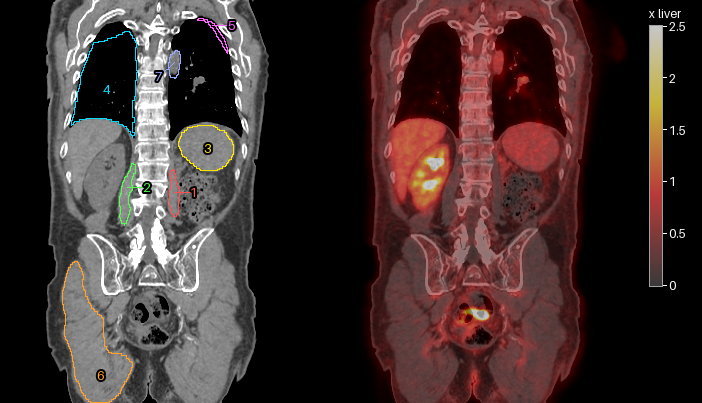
[18F]FDG PET/CT, coronal slice; CT on the left, PET fused with CT on the right.
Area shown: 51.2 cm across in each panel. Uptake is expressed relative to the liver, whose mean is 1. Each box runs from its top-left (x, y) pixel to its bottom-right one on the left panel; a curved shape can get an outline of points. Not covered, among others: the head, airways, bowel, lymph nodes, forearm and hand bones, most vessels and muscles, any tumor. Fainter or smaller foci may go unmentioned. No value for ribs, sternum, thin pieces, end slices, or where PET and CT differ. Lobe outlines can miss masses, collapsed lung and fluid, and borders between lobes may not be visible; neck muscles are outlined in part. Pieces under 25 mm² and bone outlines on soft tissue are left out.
The plane lies in the back part of the trunk.
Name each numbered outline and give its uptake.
1: left psoas, mean uptake 0.2 times the liver's
2: right psoas, mean uptake 0.2 times the liver's
3: spleen, mean uptake 0.7 times the liver's
4: right lower lobe, mean uptake 0.2 times the liver's
5: left upper lobe
6: right gluteus maximus, mean uptake 0.2 times the liver's
7: aorta
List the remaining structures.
Right kidney: (84, 145) to (125, 210); mean uptake 1.4 times the liver's
Liver: (68, 120) to (120, 201); mean uptake on this slice 1.0 times the whole liver's mean
Left lower lobe: (169, 19) to (241, 140); mean uptake 0.2 times the liver's
Right upper lobe: (94, 23) to (127, 41)
Left deep back muscles: (161, 1) to (180, 22); mean uptake 0.5 times the liver's
Right deep back muscles: (136, 1) to (156, 22); mean uptake 0.5 times the liver's
Left gluteus maximus: (167, 264) to (237, 402); mean uptake 0.3 times the liver's
Left gluteus medius: (199, 236) to (223, 301); mean uptake 0.2 times the liver's
Right gluteus medius: (79, 237) to (100, 294); mean uptake 0.2 times the liver's
Left ilium: (181, 227) to (213, 291); mean uptake 0.4 times the liver's
Right ilium: (86, 234) to (120, 294); mean uptake 0.4 times the liver's
Sacrum: (158, 251) to (180, 289) and (118, 256) to (139, 291) and (139, 264) to (164, 285); mean uptake 0.4 times the liver's
Left scapula: outline (217, 0) (233, 0) (227, 4) (227, 14) (230, 18) (235, 19) (241, 29) (240, 50) (250, 59) (250, 71) (248, 74) (246, 74) (240, 63) (238, 52) (240, 29) (233, 20) (228, 18) (225, 7); mean uptake 0.4 times the liver's
Right scapula: outline (92, 0) (98, 0) (94, 4) (91, 11) (87, 12) (85, 17) (79, 23) (79, 30) (77, 34) (79, 47) (75, 54) (75, 62) (68, 69) (66, 66) (68, 51) (75, 47) (77, 44) (78, 41) (76, 34) (78, 23) (85, 13) (91, 8); mean uptake 0.5 times the liver's
Vertebrae (parts of 15 levels): (157, 3) to (159, 11) and (173, 12) to (178, 20) and (151, 15) to (164, 25) and (137, 22) to (168, 36) and (144, 37) to (149, 49) and (157, 40) to (162, 56) and (140, 57) to (162, 72) and (139, 75) to (162, 88) and (139, 91) to (164, 105) and (138, 106) to (164, 121) and (138, 123) to (167, 140) and (136, 142) to (168, 160) and (138, 163) to (168, 181) and (134, 183) to (167, 201) and (133, 202) to (148, 214) and (157, 207) to (165, 217) and (151, 220) to (165, 247) and (127, 224) to (143, 247) and (152, 237) to (166, 257) and (130, 239) to (145, 257); mean uptake 0.5 times the liver's
Right ribs: outline (115, 9) (121, 9) (124, 12) (122, 14) (112, 15) (95, 27) (95, 23) (104, 13) (111, 12) and (124, 21) to (135, 28) and (83, 35) to (94, 47) and (136, 37) to (142, 44) and (78, 53) to (85, 65) and (138, 53) to (142, 62) and (73, 72) to (79, 83) and (71, 91) to (75, 105) and (64, 113) to (70, 128) and (60, 142) to (66, 157) and (66, 173) to (70, 182)
Left ribs: (182, 12) to (196, 18) and (219, 25) to (230, 39) and (171, 28) to (178, 33) and (164, 41) to (170, 49) and (228, 48) to (236, 59) and (164, 57) to (166, 61) and (232, 66) to (239, 75) and (235, 81) to (240, 91) and (235, 97) to (240, 110) and (241, 119) to (247, 132) and (243, 144) to (246, 157) and (235, 170) to (239, 179)
Increased uptake in or close to the right kidney lies at (95, 173) to (98, 175), (99, 180) to (114, 188) and (102, 158) to (119, 169); highest among them: peak above 2.5 times the liver's mean, the top of the scale.
Further areas of uptake in the abdomen or pelvis: (145, 309) to (164, 318); peak above 2.5 times the liver's mean, the top of the scale.